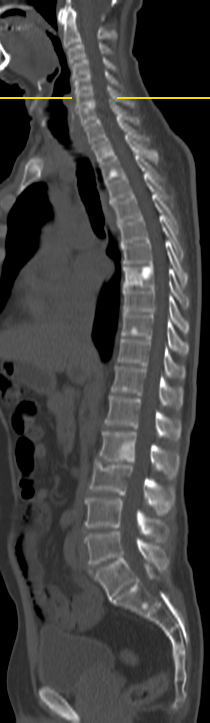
The yellow line on this side view shows where the following axial slice lies.
The line runs through the body of C6.
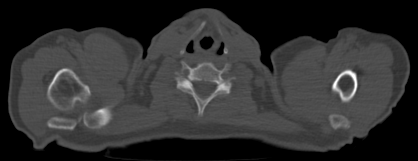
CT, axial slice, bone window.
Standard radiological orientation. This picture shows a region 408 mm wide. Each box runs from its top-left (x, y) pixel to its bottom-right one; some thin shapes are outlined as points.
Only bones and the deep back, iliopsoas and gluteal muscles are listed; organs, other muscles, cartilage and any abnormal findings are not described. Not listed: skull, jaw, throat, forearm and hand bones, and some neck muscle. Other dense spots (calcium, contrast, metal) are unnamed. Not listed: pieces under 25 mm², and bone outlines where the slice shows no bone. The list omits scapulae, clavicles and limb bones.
The C6 vertebra is at outline (182, 62) (190, 68) (210, 63) (219, 71) (227, 63) (229, 68) (220, 76) (224, 80) (233, 77) (229, 93) (215, 96) (198, 114) (193, 96) (176, 86) (190, 86) (198, 97) (206, 99) (218, 88) (218, 83) (188, 81) (187, 68) (176, 75). Part of C7 at (176, 76) to (190, 85). The left deep back muscles (part) are at (209, 100) to (229, 117). The right deep back muscles (part) are at (167, 95) to (189, 116).